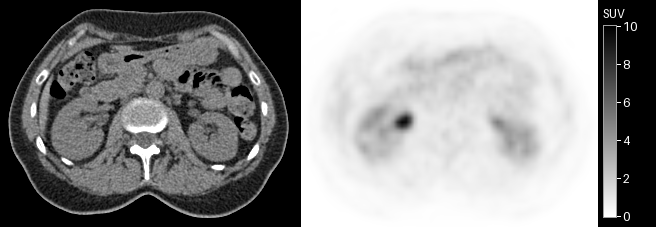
PET/CT with FDG, transverse slice; CT on the left, PET in inverted gray scale on the right.
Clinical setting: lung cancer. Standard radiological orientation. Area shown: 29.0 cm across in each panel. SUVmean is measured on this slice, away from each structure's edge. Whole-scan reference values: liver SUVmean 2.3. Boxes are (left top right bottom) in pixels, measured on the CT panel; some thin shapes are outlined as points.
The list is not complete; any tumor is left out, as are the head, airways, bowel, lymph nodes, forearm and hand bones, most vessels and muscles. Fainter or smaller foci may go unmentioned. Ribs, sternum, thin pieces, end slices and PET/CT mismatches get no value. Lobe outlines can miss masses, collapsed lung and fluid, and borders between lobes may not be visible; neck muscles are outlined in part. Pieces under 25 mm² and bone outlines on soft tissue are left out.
Abdominal level.
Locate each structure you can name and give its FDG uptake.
Left kidney (189 112 237 160): SUVmean 2.8, above the liver. The right kidney is at (52 98 103 159), SUVmean 2.8, above the liver. The liver is at (39 81 49 129) and (116 46 131 51). The pancreas is at (112 64 145 86), SUVmean 1.9, below the liver. The stomach is at (99 46 185 71), SUVmean 2.0, similar to the liver. The aorta is at (146 80 163 97), SUVmean 2.0, similar to the liver. The inferior vena cava is at (119 84 138 96). The left deep back muscles are at (153 154 211 193), SUVmean 0.7. Right deep back muscles, (73 157 142 191), SUVmean 0.7. Left psoas: (169 114 185 142). Right psoas: (107 117 120 145). Vertebra: (130 123 165 131) and outline 132,146 142,147 143,149 155,146 158,149 158,153 153,153 148,160 148,179 146,179 143,158 130,151. The right ribs are at (36 70 48 83) and (32 103 35 116) and (36 137 45 153) and (62 158 71 163). The left ribs are at (250 72 259 83) and (263 101 266 114) and (249 144 257 159) and (212 164 223 168).
Increased uptake in or close to the left kidney lies at (193 119 202 128); peak SUV 5.0 in this picture. On PET there is increased uptake at (74 111 80 118) and (91 112 111 130), in or next to the right kidney (highest among them: peak SUV 9.7 in this picture).